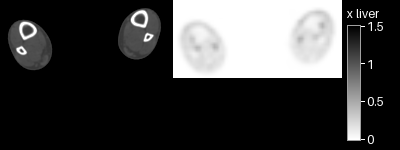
PET/CT with FDG, transverse slice (bone window); CT on the left, PET in inverted gray scale on the right.
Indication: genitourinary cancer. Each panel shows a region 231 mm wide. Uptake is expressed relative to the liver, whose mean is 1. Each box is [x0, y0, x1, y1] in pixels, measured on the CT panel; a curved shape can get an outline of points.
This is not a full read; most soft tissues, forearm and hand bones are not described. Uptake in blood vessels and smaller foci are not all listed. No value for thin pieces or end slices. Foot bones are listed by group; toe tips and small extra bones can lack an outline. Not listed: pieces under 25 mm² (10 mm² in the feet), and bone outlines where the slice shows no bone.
Lower legs.
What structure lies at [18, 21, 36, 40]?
Right tibia, about 0.1 x liver.
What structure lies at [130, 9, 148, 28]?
Left tibia, about 0.1 x liver.
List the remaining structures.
Left fibula: [143, 32, 153, 41]
Right fibula: [16, 45, 26, 55]